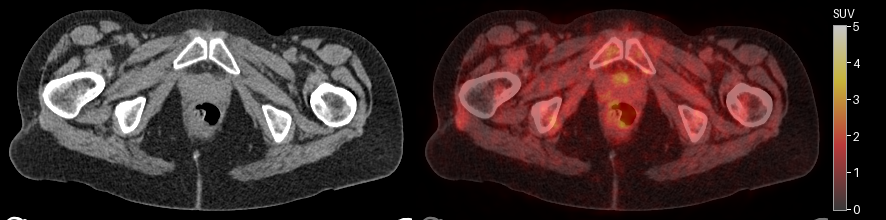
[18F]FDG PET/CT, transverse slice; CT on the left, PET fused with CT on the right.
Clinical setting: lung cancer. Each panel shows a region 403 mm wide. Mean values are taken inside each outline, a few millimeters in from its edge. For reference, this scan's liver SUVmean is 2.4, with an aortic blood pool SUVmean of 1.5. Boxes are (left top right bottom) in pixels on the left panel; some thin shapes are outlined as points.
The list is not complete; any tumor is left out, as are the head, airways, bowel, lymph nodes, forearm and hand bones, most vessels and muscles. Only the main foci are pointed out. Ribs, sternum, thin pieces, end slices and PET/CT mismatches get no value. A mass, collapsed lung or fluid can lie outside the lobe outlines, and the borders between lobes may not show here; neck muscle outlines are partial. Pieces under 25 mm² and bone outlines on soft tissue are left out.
The slice passes through the pelvis.
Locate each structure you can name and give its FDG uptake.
Left gluteus maximus (235 134 346 181): mean SUV 0.8. The right gluteus maximus is at outline 44,116 57,117 75,128 99,136 128,140 147,156 168,163 169,169 163,173 142,172 79,152 62,144 45,128, mean SUV 0.8. The left iliopsoas muscle is at (309 71 325 85). The right iliopsoas muscle is at (87 48 111 68), mean SUV 1.5. Left ischium, (262 105 290 141), mean SUV 1.5. Left pubis, (210 36 239 75), mean SUV 1.7. The right ischium is at (116 98 144 132), mean SUV 1.5. Right pubis (173 36 206 69): mean SUV 2.0. The left femur is at (310 83 356 127), mean SUV 1.1. Right femur, (43 71 104 118), mean SUV 0.8.